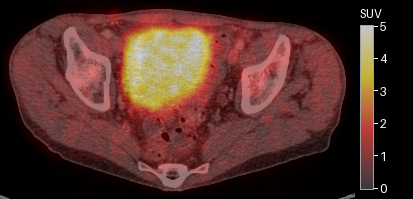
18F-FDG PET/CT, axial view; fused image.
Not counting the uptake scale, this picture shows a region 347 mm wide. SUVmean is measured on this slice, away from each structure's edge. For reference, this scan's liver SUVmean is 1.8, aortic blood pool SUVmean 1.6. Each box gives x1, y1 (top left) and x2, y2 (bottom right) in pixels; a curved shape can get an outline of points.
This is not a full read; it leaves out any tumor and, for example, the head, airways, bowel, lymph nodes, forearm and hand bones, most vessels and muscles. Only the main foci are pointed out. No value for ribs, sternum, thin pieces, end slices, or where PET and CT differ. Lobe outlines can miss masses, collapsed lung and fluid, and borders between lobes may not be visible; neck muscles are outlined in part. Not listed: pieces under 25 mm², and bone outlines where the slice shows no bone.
Pelvis.
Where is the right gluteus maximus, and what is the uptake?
Outline 30,105 47,114 84,123 101,136 120,143 131,154 134,170 48,135 28,110; SUVmean about 0.7.
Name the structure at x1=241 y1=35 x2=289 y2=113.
Left ilium, SUVmean about 1.1.
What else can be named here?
Right gluteus minimus: outline 44,40 51,45 61,76 80,102 65,98 47,78 38,58 38,45; SUVmean about 0.8
Left external iliac vein: x1=227 y1=48 x2=238 y2=64
Right external iliac artery: x1=102 y1=29 x2=111 y2=38
Left external iliac artery: x1=235 y1=39 x2=243 y2=48
Right iliopsoas: x1=50 y1=19 x2=109 y2=54; SUVmean about 0.8
Left gluteus medius: x1=269 y1=54 x2=337 y2=121; SUVmean about 0.8
Right gluteus medius: x1=15 y1=48 x2=63 y2=114; SUVmean about 0.8
Right ilium: x1=64 y1=28 x2=109 y2=110; SUVmean about 0.9
Left gluteus minimus: outline 304,48 317,51 305,85 283,104 269,110 289,82 296,55; SUVmean about 0.8
Left gluteus maximus: x1=215 y1=119 x2=321 y2=171; SUVmean about 0.7
Right external iliac vein: x1=110 y1=35 x2=121 y2=51
Urinary bladder: x1=136 y1=32 x2=204 y2=89; peak over SUV 5, where the scale ends
Sacrum: x1=138 y1=162 x2=208 y2=187; SUVmean about 0.7
Left iliopsoas: x1=241 y1=26 x2=300 y2=64; SUVmean about 0.9